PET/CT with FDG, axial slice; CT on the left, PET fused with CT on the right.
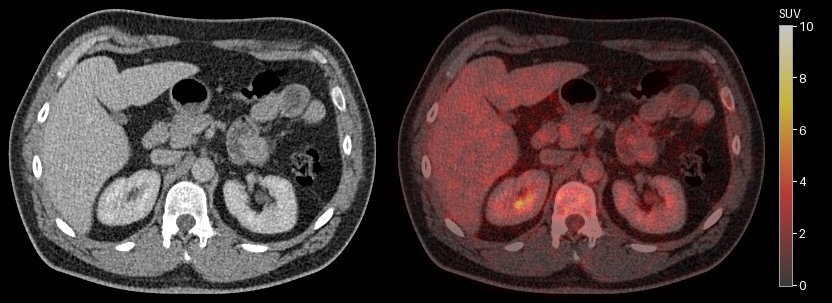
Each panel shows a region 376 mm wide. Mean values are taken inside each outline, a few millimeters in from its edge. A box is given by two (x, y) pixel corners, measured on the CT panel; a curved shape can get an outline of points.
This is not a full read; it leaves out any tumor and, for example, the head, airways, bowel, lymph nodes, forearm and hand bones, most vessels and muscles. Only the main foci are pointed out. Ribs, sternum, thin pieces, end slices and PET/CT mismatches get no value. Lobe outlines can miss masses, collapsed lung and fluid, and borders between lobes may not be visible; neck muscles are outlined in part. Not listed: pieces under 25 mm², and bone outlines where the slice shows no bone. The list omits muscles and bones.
The slice passes through the abdomen.
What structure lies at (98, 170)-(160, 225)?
Right kidney, SUVmean about 2.5.
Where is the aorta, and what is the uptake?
At (192, 158)-(214, 181); SUVmean about 2.0.
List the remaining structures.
Left adrenal gland: (229, 159)-(238, 163)
Gallbladder: (115, 112)-(125, 121)
Stomach: (169, 76)-(212, 114); SUVmean about 0.5
Pancreas: (166, 113)-(211, 146); SUVmean about 1.9
Liver: (41, 56)-(198, 234); SUVmean about 1.9
Left kidney: (223, 176)-(295, 232); SUVmean about 2.0
Inferior vena cava: (150, 149)-(180, 164); SUVmean about 1.3
On PET there is increased uptake at (125, 191)-(143, 210), in or next to the right kidney (peak SUV 6.1 in this picture).